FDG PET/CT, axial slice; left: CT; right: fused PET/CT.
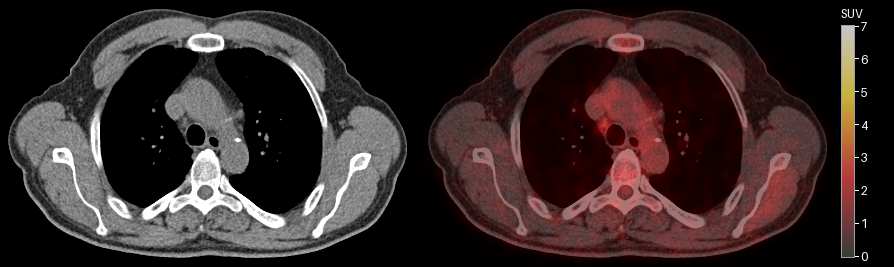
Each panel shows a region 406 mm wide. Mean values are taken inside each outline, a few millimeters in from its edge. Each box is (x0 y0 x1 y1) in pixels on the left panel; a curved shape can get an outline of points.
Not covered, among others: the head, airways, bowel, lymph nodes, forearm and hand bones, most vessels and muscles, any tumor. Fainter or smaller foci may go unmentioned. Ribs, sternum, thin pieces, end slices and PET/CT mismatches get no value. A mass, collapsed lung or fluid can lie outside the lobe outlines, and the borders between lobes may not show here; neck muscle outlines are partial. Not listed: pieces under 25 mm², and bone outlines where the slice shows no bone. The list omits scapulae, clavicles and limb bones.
Thoracic level.
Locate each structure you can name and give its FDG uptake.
Structures:
Left lower lobe: (230 168 310 212); SUVmean 0.5
Left upper lobe: (217 48 321 186); SUVmean 0.5
Right upper lobe: (100 47 195 206); SUVmean 0.5
Aorta: (185 81 249 174); SUVmean 1.5
Left deep back muscles: (210 208 245 232); SUVmean 0.9
Right deep back muscles: (165 207 199 232); SUVmean 1.0
Sternum: (189 32 223 51)
Vertebra: outline 205,150 212,151 218,161 219,192 238,201 241,205 239,211 221,203 205,212 192,203 171,211 171,202 177,196 189,195 193,189 191,167; SUVmean 1.8
Right ribs: (91 116 101 166) and outline 172,192 175,192 173,197 167,205 166,201 164,201 164,207 161,211 152,217 145,217 143,212 146,208 and (109 198 130 217)
Left ribs: outline 293,64 309,79 315,90 326,116 326,129 323,129 313,99 294,70 and outline 223,177 236,192 261,210 283,218 284,224 273,227 250,214 234,194 222,188 and (303 185 322 215)